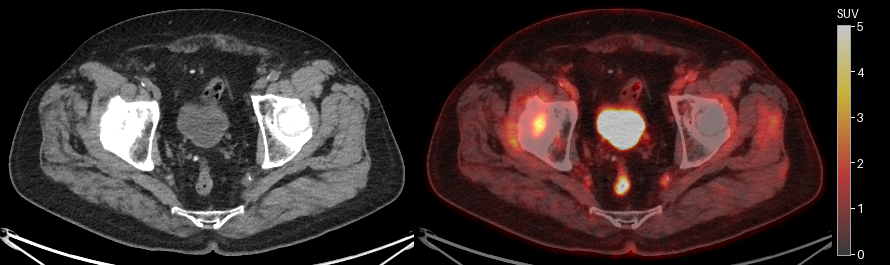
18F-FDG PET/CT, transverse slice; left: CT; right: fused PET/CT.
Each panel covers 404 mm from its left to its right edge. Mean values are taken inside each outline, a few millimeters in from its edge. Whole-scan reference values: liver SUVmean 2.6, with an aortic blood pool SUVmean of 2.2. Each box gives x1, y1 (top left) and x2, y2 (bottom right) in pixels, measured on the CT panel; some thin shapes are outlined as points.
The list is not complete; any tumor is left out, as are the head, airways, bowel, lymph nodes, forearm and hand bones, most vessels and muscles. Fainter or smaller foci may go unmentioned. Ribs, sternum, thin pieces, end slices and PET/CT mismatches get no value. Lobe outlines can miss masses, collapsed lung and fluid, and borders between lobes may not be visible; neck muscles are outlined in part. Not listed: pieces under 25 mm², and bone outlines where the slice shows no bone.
Pelvic level.
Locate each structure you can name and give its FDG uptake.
Anatomy and uptake:
- Urinary bladder: x1=177 y1=105 x2=227 y2=147; peak above SUV 5, the top of the scale
- Left external iliac or femoral artery: x1=268 y1=71 x2=279 y2=80
- Right external iliac or femoral artery: x1=140 y1=78 x2=151 y2=88
- Left external iliac or femoral vein: x1=255 y1=77 x2=268 y2=88
- Right external iliac or femoral vein: x1=150 y1=86 x2=160 y2=99
- Left gluteus maximus: x1=235 y1=167 x2=366 y2=231; SUVmean 0.7
- Right gluteus maximus: outline 53,163 121,183 161,206 176,223 167,230 156,228 90,200 53,180 47,172; SUVmean 0.7
- Left gluteus medius: x1=311 y1=105 x2=361 y2=172; SUVmean 1.3
- Right gluteus medius: x1=41 y1=104 x2=84 y2=165; SUVmean 0.7
- Left gluteus minimus: outline 328,99 337,102 332,131 310,157 296,163 319,130; SUVmean 1.0
- Right gluteus minimus: outline 78,101 83,104 87,126 101,145 121,160 120,163 96,156 76,134 73,110; SUVmean 1.4
- Left iliopsoas: x1=273 y1=67 x2=324 y2=96; SUVmean 0.7
- Right iliopsoas: x1=91 y1=68 x2=144 y2=100; SUVmean 0.8
- Left ilium and acetabulum: x1=252 y1=94 x2=311 y2=168; SUVmean 0.7
- Right ilium and acetabulum: x1=101 y1=97 x2=158 y2=170; SUVmean 1.1
- Sacrum: x1=172 y1=206 x2=243 y2=227; SUVmean 0.4
- Left femur: x1=279 y1=107 x2=309 y2=134
- Right femur: x1=101 y1=114 x2=122 y2=135
There is also increased uptake at x1=199 y1=178 x2=209 y2=192 (peak above SUV 5, the top of the scale), outside the named organs.